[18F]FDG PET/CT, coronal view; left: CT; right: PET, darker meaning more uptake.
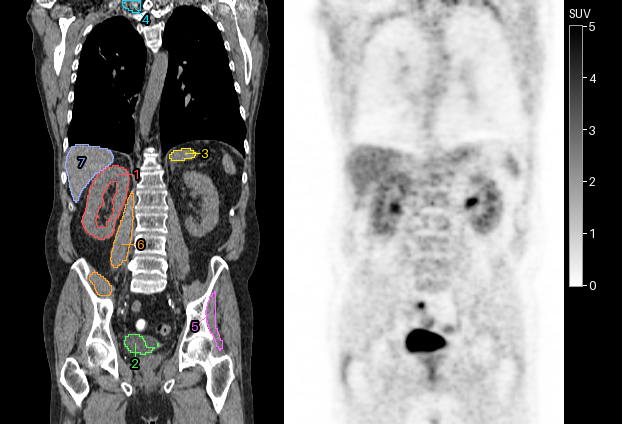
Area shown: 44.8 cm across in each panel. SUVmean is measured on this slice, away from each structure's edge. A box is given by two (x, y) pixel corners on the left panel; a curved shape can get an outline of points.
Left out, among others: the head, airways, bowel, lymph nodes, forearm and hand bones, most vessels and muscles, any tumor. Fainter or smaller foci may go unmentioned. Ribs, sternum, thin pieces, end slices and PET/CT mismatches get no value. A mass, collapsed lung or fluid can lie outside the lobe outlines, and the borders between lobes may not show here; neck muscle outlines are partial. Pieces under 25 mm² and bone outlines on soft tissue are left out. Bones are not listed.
The plane lies in the middle of the trunk.
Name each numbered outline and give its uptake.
1: right kidney, SUVmean 2.4, similar to the liver
2: urinary bladder, peak above SUV 5, the top of the scale
3: stomach
4: right deep back muscles, SUVmean 1.8
5: left gluteus minimus, SUVmean 0.8
6: right psoas and iliacus, SUVmean 1.1
7: liver, SUVmean 2.3
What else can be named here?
Left adrenal gland: (171, 163)-(176, 172)
Left kidney: (183, 171)-(217, 235); SUVmean 2.3, similar to the liver
Left lower lobe: (160, 49)-(245, 155); SUVmean 0.4, well below the liver
Right lower lobe: outline (141, 62) (144, 62) (144, 67) (140, 89) (126, 99) (127, 104) (133, 109) (131, 114) (133, 124) (131, 151) (128, 153) (121, 149) (97, 145) (96, 143) (69, 143) (68, 129) (73, 119) (73, 109) (80, 120) (87, 114) (103, 111) (119, 103) (127, 97) (130, 91) (129, 69); SUVmean 0.4, well below the liver
Left upper lobe: (162, 6)-(227, 59); SUVmean 0.5, well below the liver
Right upper lobe: (73, 17)-(145, 119); SUVmean 0.4, well below the liver
Spleen: (221, 150)-(234, 173); SUVmean 2.0, similar to the liver
Aorta: (139, 53)-(168, 142); SUVmean 1.4, below the liver
Portal and splenic vein: (200, 163)-(204, 164)
Left deep back muscles: (153, 0)-(168, 7)
Left gluteus medius: (216, 270)-(237, 350); SUVmean 0.7
Right gluteus medius: (55, 270)-(79, 361); SUVmean 0.7
Right gluteus minimus: outline (82, 296) (86, 296) (91, 304) (93, 322) (88, 330) (81, 352) (72, 357) (78, 344) (84, 318); SUVmean 0.9
Left psoas: (168, 199)-(187, 275); SUVmean 0.9
Left iliopsoas: (185, 272)-(211, 301); SUVmean 0.7
Increased uptake in or close to the left kidney lies at (183, 199)-(192, 205); peak above SUV 5, the top of the scale. On PET there is increased uptake at (107, 204)-(114, 211), in or next to the right kidney (peak SUV 4.9 in this picture).
There is a focus of increased uptake in the lower neck, left of the midline, next to a left rib (peak SUV 3.2 in this picture), at (201, 2)-(203, 5).
Further areas of uptake in the abdomen or pelvis: (134, 304)-(138, 307); peak above SUV 5, the top of the scale.